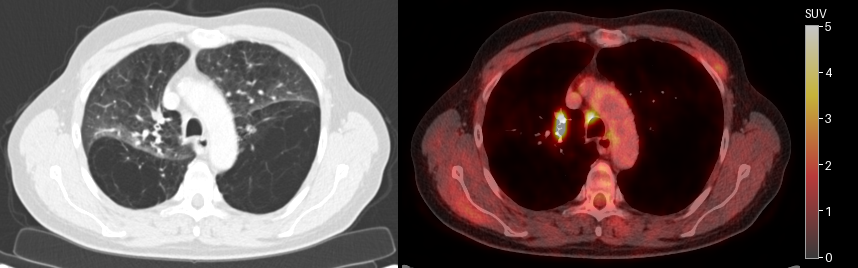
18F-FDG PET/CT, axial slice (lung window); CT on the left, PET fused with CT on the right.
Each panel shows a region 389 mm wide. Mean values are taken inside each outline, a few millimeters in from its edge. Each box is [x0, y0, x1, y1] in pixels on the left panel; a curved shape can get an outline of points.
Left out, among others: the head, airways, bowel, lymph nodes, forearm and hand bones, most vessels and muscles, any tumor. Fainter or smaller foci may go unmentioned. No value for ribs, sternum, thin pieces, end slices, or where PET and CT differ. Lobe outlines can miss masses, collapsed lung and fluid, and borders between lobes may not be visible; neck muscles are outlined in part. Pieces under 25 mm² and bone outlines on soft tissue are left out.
The slice passes through the chest.
[{"structure": "left lower lobe", "location": "[215, 171, 288, 214]", "uptake": "SUVmean about 0.3"}, {"structure": "right lower lobe", "location": "[84, 144, 188, 207]", "uptake": "SUVmean about 0.2"}, {"structure": "left upper lobe", "location": "[195, 41, 320, 200]", "uptake": "SUVmean about 0.3"}, {"structure": "right upper lobe", "location": "[81, 42, 194, 163] and [149, 173, 176, 197] and [103, 190, 134, 207]", "uptake": "SUVmean about 0.4"}, {"structure": "aorta", "location": "[181, 82, 236, 169]", "uptake": "SUVmean about 1.7"}, {"structure": "left deep back muscles", "location": "[201, 218, 234, 238]", "uptake": "SUVmean about 1.3"}, {"structure": "right deep back muscles", "location": "[157, 215, 191, 235]", "uptake": "SUVmean about 0.8"}, {"structure": "left scapula", "location": "outline 340,164 347,166 347,172 337,182 333,193 320,206 305,213 289,235 281,235 303,213 321,202 330,193 334,185 337,167"}, {"structure": "right scapula", "location": "outline 52,166 59,167 61,182 73,204 93,215 109,230 123,233 103,234 101,226 95,219 75,208 66,199 57,181 50,176"}, {"structure": "sternum", "location": "[193, 29, 222, 46]"}, {"structure": "vertebrae (parts of two levels)", "location": "[189, 162, 210, 178] and outline 187,173 195,182 211,179 211,204 230,217 226,220 207,214 197,220 186,212 174,212 166,217 161,215 166,208 184,200 and [194, 227, 199, 235]", "uptake": "SUVmean about 1.8"}, {"structure": "right ribs", "location": "[81, 75, 97, 100] and [72, 125, 80, 147] and [83, 170, 99, 198] and [175, 187, 183, 199]"}, {"structure": "left ribs", "location": "[300, 61, 322, 94] and [318, 130, 325, 161] and [281, 188, 307, 217] and [213, 189, 219, 200]"}]
A focus of increased uptake lies in the right lung field, in or next to the right upper lobe, at [152, 111, 164, 139]; peak over SUV 5, where the scale ends. Focal uptake in the chest, near the midline, next to the aorta, at [184, 111, 195, 123]: peak over SUV 5, where the scale ends.